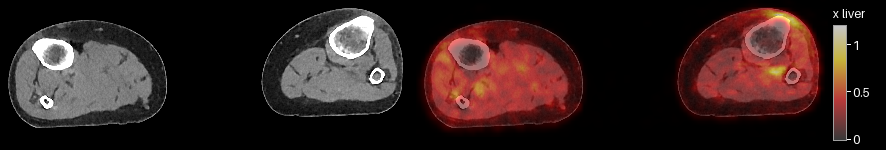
FDG PET/CT, axial slice; CT on the left, PET fused with CT on the right.
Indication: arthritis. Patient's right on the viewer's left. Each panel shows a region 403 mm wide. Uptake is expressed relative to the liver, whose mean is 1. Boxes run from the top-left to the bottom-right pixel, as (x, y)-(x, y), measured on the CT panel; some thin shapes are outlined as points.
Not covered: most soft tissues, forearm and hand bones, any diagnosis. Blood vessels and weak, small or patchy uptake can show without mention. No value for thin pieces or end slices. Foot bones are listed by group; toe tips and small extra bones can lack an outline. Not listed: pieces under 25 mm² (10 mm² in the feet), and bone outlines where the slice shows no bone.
Lower legs.
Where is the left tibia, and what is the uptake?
At (330, 15)-(375, 59); mean uptake 0.1 times the liver's.
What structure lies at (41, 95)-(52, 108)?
Right fibula.
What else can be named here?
Left fibula: (369, 67)-(384, 83)
Right tibia: (32, 38)-(74, 69); mean uptake 0.1 times the liver's
Focal uptake in the left lower leg, next to the left tibia, at (355, 13)-(381, 25): peak uptake 1.1 times the liver's mean. Blood vessels and other physiologic uptake can look like this, as can disease.